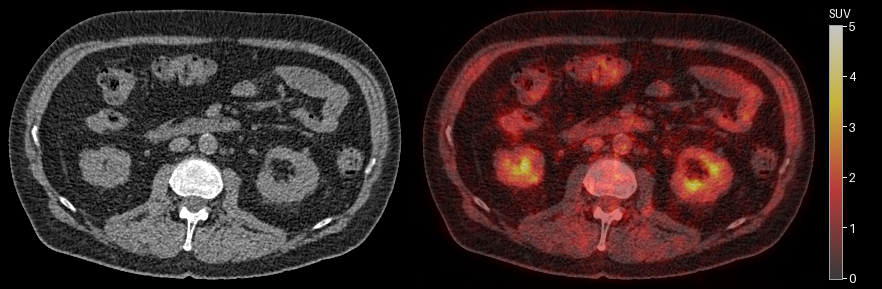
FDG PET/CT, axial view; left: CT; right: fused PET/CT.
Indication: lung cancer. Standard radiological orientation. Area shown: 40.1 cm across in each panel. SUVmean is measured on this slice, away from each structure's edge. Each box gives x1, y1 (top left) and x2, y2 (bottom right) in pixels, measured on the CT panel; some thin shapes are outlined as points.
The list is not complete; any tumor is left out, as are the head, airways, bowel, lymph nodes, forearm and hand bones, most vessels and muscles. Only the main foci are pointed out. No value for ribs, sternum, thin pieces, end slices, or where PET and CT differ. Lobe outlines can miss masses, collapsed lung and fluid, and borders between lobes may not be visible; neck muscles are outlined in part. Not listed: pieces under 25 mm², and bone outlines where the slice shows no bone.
Abdomen.
On this slice:
- Left kidney: x1=256 y1=146 x2=318 y2=201; mean SUV 2.1
- Right kidney: x1=79 y1=146 x2=130 y2=187; mean SUV 2.2
- Aorta: x1=198 y1=134 x2=217 y2=153; mean SUV 1.7
- IVC: x1=170 y1=137 x2=189 y2=151
- Left paraspinal muscles: x1=196 y1=220 x2=280 y2=261; mean SUV 0.9
- Right paraspinal muscles: x1=108 y1=216 x2=183 y2=255; mean SUV 1.0
- Left psoas muscle: x1=225 y1=171 x2=237 y2=207; mean SUV 0.7
- Right psoas muscle: x1=151 y1=168 x2=167 y2=201; mean SUV 0.7
- Vertebra: x1=170 y1=162 x2=221 y2=198 and outline 184,208 191,214 202,209 206,212 206,219 198,219 193,226 189,250 184,248 188,231 187,219 181,218 181,211
- Right ribs: x1=33 y1=126 x2=36 y2=142 and x1=59 y1=197 x2=73 y2=210
- Left ribs: x1=367 y1=160 x2=374 y2=171 and x1=315 y1=219 x2=330 y2=227